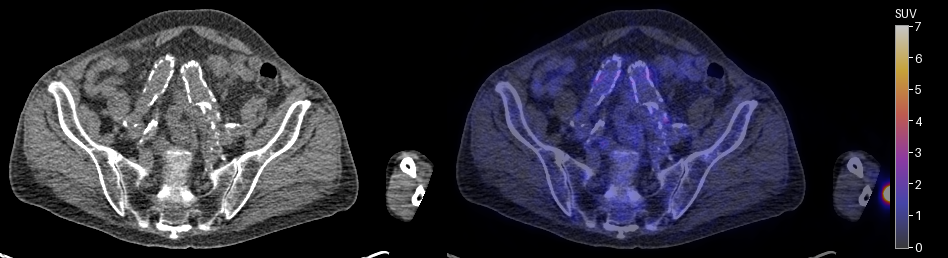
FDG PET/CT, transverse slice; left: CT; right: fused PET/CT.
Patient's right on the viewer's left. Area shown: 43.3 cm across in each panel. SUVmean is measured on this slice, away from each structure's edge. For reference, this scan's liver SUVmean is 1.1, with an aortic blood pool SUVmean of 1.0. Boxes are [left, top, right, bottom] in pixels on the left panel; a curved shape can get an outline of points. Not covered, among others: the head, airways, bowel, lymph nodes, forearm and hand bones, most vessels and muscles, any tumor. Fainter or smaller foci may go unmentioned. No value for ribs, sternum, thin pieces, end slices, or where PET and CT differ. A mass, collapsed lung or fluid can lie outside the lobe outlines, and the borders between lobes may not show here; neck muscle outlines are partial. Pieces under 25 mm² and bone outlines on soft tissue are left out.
Pelvic level.
Left iliac artery [187, 80, 220, 121] and [225, 123, 241, 135]: SUVmean 0.9, below the liver. Right iliac artery, outline 165,56 173,60 166,87 136,124 124,126 125,117 137,109 144,96 154,65, SUVmean 1.2, similar to the liver. Left iliac vein: [217, 131, 233, 146]. The right iliac vein is at [128, 125, 143, 138]. The left gluteus maximus is at [233, 185, 321, 229], SUVmean 0.4. Right gluteus maximus, outline 39,174 59,177 84,188 103,200 112,210 113,218 107,221 97,218 56,195 40,181, SUVmean 0.4. Left gluteus medius [259, 120, 337, 192]: SUVmean 0.5. Right gluteus medius [25, 107, 95, 184]: SUVmean 0.4. Left gluteus minimus, outline 310,111 323,114 323,119 313,130 309,141 298,152 271,164 274,157 298,138, SUVmean 0.4. Right gluteus minimus outline 44,96 52,99 59,124 83,153 76,152 54,135 42,106: SUVmean 0.4. Left iliopsoas, [241, 88, 303, 149], SUVmean 0.5. Right iliacus outline 73,90 98,116 101,129 112,137 109,142 97,141 82,126 77,118: SUVmean 0.4. Right psoas, [107, 93, 129, 122], SUVmean 0.3. Left ilium, outline 296,100 309,102 301,117 297,138 266,163 243,206 227,218 225,197 237,173 237,160 248,151 264,146 279,129 288,108, SUVmean 0.8. Right ilium outline 51,82 61,82 69,90 76,116 84,130 97,143 115,151 115,169 123,191 121,215 105,195 93,157 60,124 56,97 48,90: SUVmean 0.7. The sacrum is at [116, 150, 235, 238], SUVmean 0.8.
Focal uptake at the level of the pelvis, 26 cm left of the midline, at [435, 185, 442, 202]: peak above SUV 7, the top of the scale.